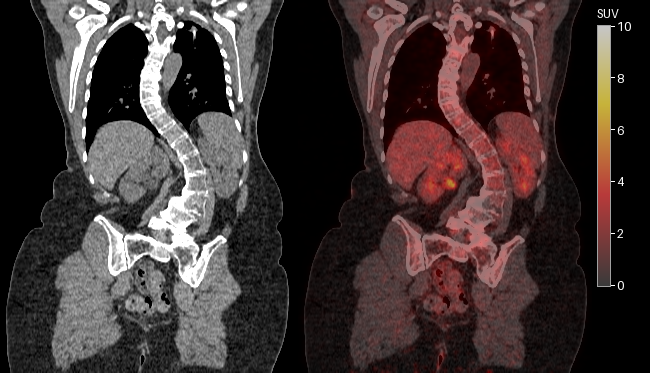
PET/CT with FDG, coronal reformat; CT on the left, PET fused with CT on the right.
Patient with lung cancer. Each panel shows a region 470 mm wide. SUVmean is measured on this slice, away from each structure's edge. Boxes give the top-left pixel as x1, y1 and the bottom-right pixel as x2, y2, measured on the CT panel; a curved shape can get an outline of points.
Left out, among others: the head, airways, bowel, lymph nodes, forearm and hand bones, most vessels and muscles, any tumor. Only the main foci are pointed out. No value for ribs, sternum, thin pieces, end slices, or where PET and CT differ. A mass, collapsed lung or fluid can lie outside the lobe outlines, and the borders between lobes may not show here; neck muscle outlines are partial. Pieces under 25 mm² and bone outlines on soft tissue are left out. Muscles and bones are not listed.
The plane lies in the back part of the trunk.
Right adrenal gland at x1=154 y1=144 x2=156 y2=147. The left kidney is at x1=204 y1=146 x2=237 y2=198, SUVmean 2.8. Right kidney, x1=119 y1=148 x2=169 y2=201, SUVmean 2.8. Liver, x1=88 y1=120 x2=153 y2=188, SUVmean 2.2. The left lower lobe is at x1=168 y1=62 x2=230 y2=128, SUVmean 0.8. Right lower lobe x1=85 y1=71 x2=156 y2=151: SUVmean 0.7. The left upper lobe is at x1=173 y1=21 x2=222 y2=74, SUVmean 0.7. Right upper lobe, x1=91 y1=24 x2=147 y2=85, SUVmean 0.6. The spleen is at x1=198 y1=112 x2=241 y2=168, SUVmean 1.8. Aorta x1=162 y1=52 x2=181 y2=91: SUVmean 1.4.
On PET there is increased uptake at x1=224 y1=157 x2=228 y2=162 and x1=224 y1=184 x2=227 y2=188, in or next to the left kidney (brightest of these: peak SUV 4.6 in this picture). Increased uptake in or close to the right kidney lies at x1=131 y1=180 x2=134 y2=188, x1=148 y1=178 x2=156 y2=186 and x1=157 y1=163 x2=161 y2=168; highest among them: peak SUV 6.2 in this picture.